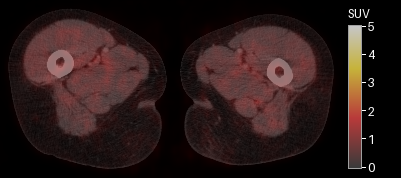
18F-FDG PET/CT, axial view; PET fused with CT.
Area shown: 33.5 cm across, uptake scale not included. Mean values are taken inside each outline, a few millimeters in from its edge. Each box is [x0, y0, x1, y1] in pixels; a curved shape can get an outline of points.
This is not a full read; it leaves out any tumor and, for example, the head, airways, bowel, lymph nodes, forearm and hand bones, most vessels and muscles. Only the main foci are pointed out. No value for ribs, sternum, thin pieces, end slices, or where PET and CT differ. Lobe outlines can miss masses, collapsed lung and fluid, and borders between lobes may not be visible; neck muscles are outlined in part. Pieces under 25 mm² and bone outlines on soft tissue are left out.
Upper thighs.
| Structure | Location |
|---|---|
| left gluteus maximus | [258, 97, 288, 131] |
| right gluteus maximus | [69, 115, 91, 130] |
| left femur | [267, 58, 292, 86] |
| right femur | [47, 50, 73, 77] |